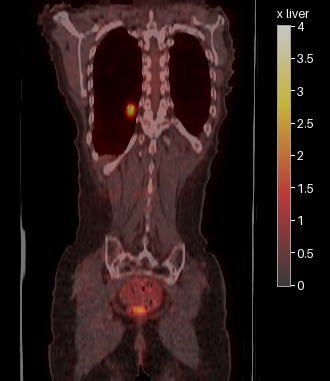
PET/CT with FDG, coronal reformat; fused image.
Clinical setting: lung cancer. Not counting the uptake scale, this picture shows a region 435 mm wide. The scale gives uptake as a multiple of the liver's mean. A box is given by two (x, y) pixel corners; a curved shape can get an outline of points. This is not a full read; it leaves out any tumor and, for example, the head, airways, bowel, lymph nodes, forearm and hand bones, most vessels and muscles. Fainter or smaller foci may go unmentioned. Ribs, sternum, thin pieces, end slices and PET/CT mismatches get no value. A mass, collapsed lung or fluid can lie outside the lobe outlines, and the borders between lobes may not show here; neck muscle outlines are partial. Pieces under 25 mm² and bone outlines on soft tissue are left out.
The plane lies in the back part of the trunk.
Lower lobe of the left lung (170, 50)-(209, 130): about 0.3 x liver. Lower lobe of the right lung, (93, 56)-(142, 155), about 0.3 x liver. Upper lobe of the left lung: (172, 34)-(203, 55). Upper lobe of the right lung, (94, 28)-(141, 80), about 0.3 x liver. Left paraspinal muscles, (150, 134)-(191, 255) and (154, 9)-(171, 27), about 0.3 x liver. The right paraspinal muscles are at (110, 147)-(148, 252) and (130, 9)-(147, 27), about 0.3 x liver. Left gluteus maximus, (159, 259)-(202, 364), about 0.2 x liver. Right gluteus maximus (74, 253)-(120, 371): about 0.3 x liver. Left iliac bone (168, 244)-(184, 283): about 0.3 x liver. The right iliac bone is at (105, 234)-(122, 277), about 0.4 x liver. The sacrum is at outline (143, 240) (146, 240) (145, 249) (155, 259) (153, 264) (156, 269) (158, 262) (161, 265) (167, 259) (171, 269) (169, 283) (163, 280) (162, 277) (155, 277) (154, 274) (142, 274) (141, 271) (134, 271) (133, 274) (122, 274) (121, 277) (117, 277) (116, 265) (123, 253) (129, 253) (130, 256) (138, 256) (144, 249), about 0.4 x liver. Left scapula: outline (219, 16) (220, 19) (223, 19) (223, 24) (219, 24) (212, 34) (213, 49) (215, 50) (217, 59) (216, 65) (211, 46) (211, 31) (208, 27) (203, 27) (203, 22) (204, 25) (215, 25) and (194, 19)-(198, 24). Right scapula, outline (59, 12) (66, 12) (68, 21) (78, 34) (85, 34) (86, 31) (96, 28) (93, 33) (86, 33) (82, 37) (79, 47) (82, 86) (84, 87) (85, 96) (82, 96) (80, 86) (78, 37) (74, 36) (73, 33) (69, 33) (63, 24) (58, 24) (55, 16) (58, 16), about 0.3 x liver. Vertebrae (parts of 13 levels): (149, 9)-(152, 21) and (147, 22)-(155, 30) and (137, 25)-(170, 40) and (157, 37)-(164, 49) and (145, 41)-(148, 49) and (146, 56)-(150, 68) and (159, 56)-(164, 68) and (146, 72)-(150, 83) and (159, 72)-(164, 83) and (147, 84)-(150, 93) and (160, 84)-(164, 93) and (144, 100)-(150, 111) and (159, 100)-(166, 118) and (141, 112)-(169, 136) and (139, 134)-(143, 143) and (164, 137)-(169, 143) and (149, 141)-(155, 152) and (149, 159)-(153, 171) and (148, 178)-(151, 189) and (146, 225)-(148, 230). The right ribs are at outline (112, 22) (121, 22) (121, 24) (118, 24) (117, 27) (110, 27) (109, 30) (106, 30) (105, 33) (102, 33) (101, 36) (98, 37) (98, 40) (96, 40) (99, 31) (101, 31) (102, 28) (105, 27) (105, 25) (111, 25) and (129, 31)-(137, 36) and (140, 41)-(143, 46) and (89, 47)-(95, 58) and (143, 56)-(146, 65) and (88, 66)-(92, 74) and (142, 69)-(145, 77) and (88, 81)-(92, 90) and (142, 81)-(145, 90) and (89, 97)-(93, 105) and (140, 97)-(144, 105) and (89, 112)-(93, 124) and (136, 116)-(141, 121) and (86, 131)-(90, 146) and (126, 134)-(134, 149) and (92, 150)-(96, 158) and (103, 159)-(117, 174). Left ribs: outline (174, 25) (187, 25) (188, 28) (195, 28) (196, 31) (199, 31) (199, 33) (202, 34) (203, 40) (201, 40) (200, 36) (195, 36) (194, 33) (186, 33) (185, 30) (173, 30) (171, 33) (171, 28) (173, 28) and (166, 37)-(172, 46) and (205, 50)-(212, 61) and (164, 53)-(169, 61) and (165, 66)-(168, 77) and (210, 72)-(215, 80) and (165, 81)-(169, 90) and (211, 91)-(215, 99) and (167, 100)-(172, 108) and (210, 106)-(215, 115) and outline (171, 119) (177, 119) (187, 134) (190, 134) (191, 137) (196, 137) (196, 140) (199, 141) (201, 147) (199, 152) (194, 149) (189, 137) (172, 124) and (205, 125)-(210, 136).
There is a focus of increased uptake in the right lung field, in or next to the lower lobe of the right lung (up to 3.7 x liver), at (126, 103)-(136, 118).
There is also increased uptake at (134, 306)-(143, 311) (up to 2.5 x liver), outside the named organs.